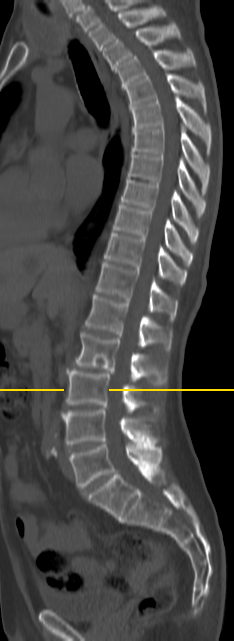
Sagittal CT along the spine; the yellow line, broken over the vertebra, marks the level of the next picture.
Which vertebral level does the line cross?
The slice is at L3.
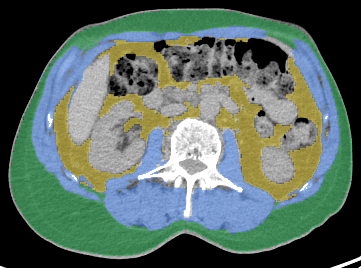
CT, axial slice, soft-tissue window, with three tissues tinted.
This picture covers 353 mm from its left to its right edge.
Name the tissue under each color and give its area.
Yellow: visceral fat, 101 cm²
Blue: skeletal muscle, 153 cm²
Green: subcutaneous fat, 175 cm²